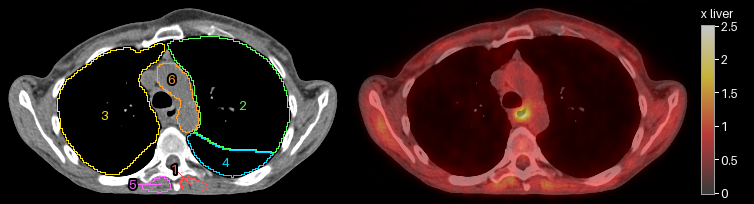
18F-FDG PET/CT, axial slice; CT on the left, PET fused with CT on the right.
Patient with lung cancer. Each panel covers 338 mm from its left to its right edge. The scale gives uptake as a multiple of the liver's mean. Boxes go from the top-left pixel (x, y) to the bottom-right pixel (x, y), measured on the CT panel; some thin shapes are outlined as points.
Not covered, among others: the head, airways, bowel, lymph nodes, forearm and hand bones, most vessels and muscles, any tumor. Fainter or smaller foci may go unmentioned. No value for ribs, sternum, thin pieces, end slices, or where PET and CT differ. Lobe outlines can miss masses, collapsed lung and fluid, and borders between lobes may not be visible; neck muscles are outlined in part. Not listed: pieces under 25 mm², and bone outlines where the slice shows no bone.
Thoracic level.
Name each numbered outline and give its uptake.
1: left deep back muscles, mean uptake 1.0 times the liver's
2: left upper lobe, mean uptake 0.2 times the liver's
3: right upper lobe, mean uptake 0.3 times the liver's
4: left lower lobe, mean uptake 0.3 times the liver's
5: right deep back muscles, mean uptake 1.0 times the liver's
6: aorta, mean uptake 0.7 times the liver's
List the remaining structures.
Right lower lobe: outline (154, 143) (153, 154) (149, 162) (129, 174) (120, 174)
Left scapula: (291, 92) to (327, 152)
Right scapula: outline (21, 91) (27, 94) (42, 130) (63, 155) (64, 160) (44, 138) (32, 113) (21, 104) (19, 99)
Sternum: (146, 26) to (182, 46)
Vertebrae (parts of two levels): (157, 127) to (181, 146) and outline (177, 136) (184, 136) (186, 141) (184, 162) (204, 175) (199, 179) (187, 172) (171, 179) (159, 174) (143, 182) (140, 179) (143, 173) (160, 163) (162, 155) (157, 147) and (173, 183) to (178, 189)
Right ribs: (85, 47) to (109, 63) and (53, 79) to (64, 97) and (53, 116) to (59, 134) and (65, 146) to (78, 163) and outline (155, 152) (158, 154) (156, 164) (148, 167) (133, 182) (119, 185) (100, 182) (100, 176) (127, 176) (138, 172) (150, 162)
Left ribs: (220, 32) to (233, 37) and (270, 56) to (284, 77) and (288, 96) to (295, 115) and (282, 129) to (292, 151) and (187, 150) to (197, 163) and (234, 167) to (269, 185)
Focal uptake in the chest, near the midline, next to the aorta, at (164, 107) to (175, 120): peak uptake 2.3 times the liver's mean.